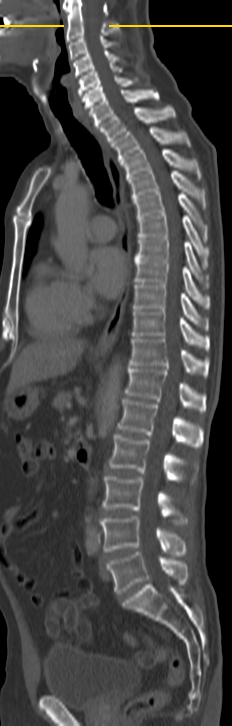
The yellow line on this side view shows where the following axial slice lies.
Level: C2.
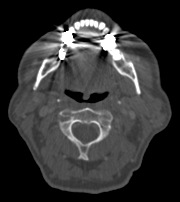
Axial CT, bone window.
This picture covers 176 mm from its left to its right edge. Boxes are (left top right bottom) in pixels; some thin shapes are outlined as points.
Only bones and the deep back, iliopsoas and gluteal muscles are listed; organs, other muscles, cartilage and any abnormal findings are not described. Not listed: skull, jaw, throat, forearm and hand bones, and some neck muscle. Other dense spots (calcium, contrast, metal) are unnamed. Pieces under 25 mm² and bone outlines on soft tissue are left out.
Anatomy:
C2 vertebra: (59 107 112 160)